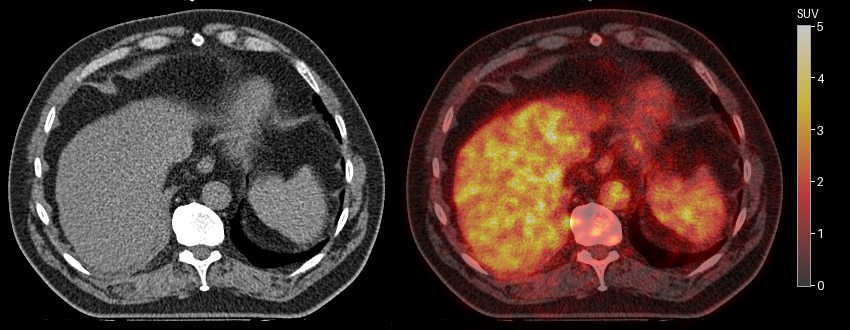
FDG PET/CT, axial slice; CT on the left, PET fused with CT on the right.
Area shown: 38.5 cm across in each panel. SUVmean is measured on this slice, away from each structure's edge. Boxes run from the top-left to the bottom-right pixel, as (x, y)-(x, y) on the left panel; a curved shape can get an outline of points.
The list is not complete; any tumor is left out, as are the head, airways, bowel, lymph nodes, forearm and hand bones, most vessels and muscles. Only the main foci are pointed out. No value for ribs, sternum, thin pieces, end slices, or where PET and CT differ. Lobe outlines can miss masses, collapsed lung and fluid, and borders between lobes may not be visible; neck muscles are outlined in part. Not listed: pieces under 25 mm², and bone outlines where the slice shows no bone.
Level of the lung bases and upper abdomen.
| Structure | Location | Uptake |
|---|---|---|
| liver | (54, 97)-(198, 271) | - |
| lower lobe of the left lung | outline (234, 217) (241, 233) (264, 251) (303, 254) (326, 242) (317, 253) (300, 261) (278, 267) (259, 267) (231, 239) (230, 222) | - |
| upper lobe of the left lung | (314, 95)-(333, 127) | - |
| spleen | (248, 165)-(327, 244) | - |
| heart muscle | (239, 106)-(267, 134) | - |
| right ventricle | (236, 80)-(270, 110) | mean SUV 1.5 |
| aorta | (202, 180)-(230, 210) | mean SUV 2.7 |
| IVC | (165, 137)-(192, 164) | mean SUV 2.2 |
| left paraspinal muscles | (208, 263)-(266, 291) | mean SUV 0.6 |
| right paraspinal muscles | (137, 266)-(196, 296) | mean SUV 0.8 |
| vertebrae (parts of two levels) | (176, 206)-(223, 245) and (182, 251)-(192, 254) and outline (217, 252) (220, 257) (210, 262) (204, 272) (207, 288) (202, 290) (201, 275) (192, 264) (182, 261) (181, 255) (203, 262) | - |
| right ribs | (45, 106)-(53, 130) and (34, 158)-(39, 174) and (37, 203)-(47, 222) and (64, 254)-(87, 273) | - |
| left ribs | (298, 63)-(318, 90) and (336, 115)-(346, 136) and (347, 160)-(352, 179) and (336, 208)-(347, 233) and (293, 254)-(323, 274) | - |